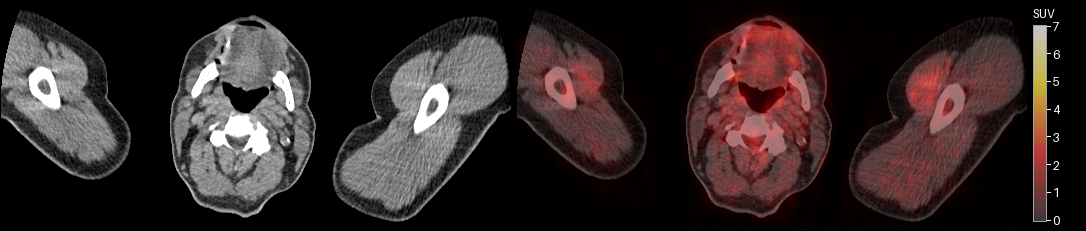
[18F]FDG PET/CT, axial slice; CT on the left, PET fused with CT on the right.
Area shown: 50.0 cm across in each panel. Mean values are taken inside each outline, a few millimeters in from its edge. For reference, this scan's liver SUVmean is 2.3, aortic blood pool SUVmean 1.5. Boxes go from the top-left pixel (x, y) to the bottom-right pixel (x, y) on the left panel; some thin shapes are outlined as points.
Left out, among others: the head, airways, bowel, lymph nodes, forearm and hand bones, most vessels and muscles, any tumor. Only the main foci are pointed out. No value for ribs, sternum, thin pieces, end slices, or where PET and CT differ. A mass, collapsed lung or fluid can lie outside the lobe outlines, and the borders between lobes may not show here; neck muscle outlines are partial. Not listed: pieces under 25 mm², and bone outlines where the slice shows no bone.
Level of the middle cervical spine.
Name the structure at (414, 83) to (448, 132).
Left humerus, mean SUV 1.3.
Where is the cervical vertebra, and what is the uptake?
At (211, 115) to (270, 154); mean SUV 1.3.
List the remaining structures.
Right humerus: (29, 66) to (59, 108); mean SUV 1.3